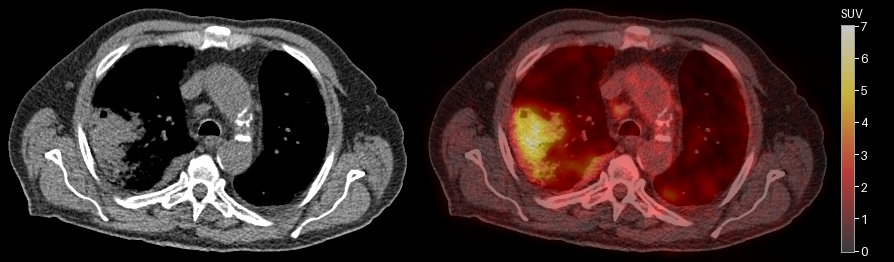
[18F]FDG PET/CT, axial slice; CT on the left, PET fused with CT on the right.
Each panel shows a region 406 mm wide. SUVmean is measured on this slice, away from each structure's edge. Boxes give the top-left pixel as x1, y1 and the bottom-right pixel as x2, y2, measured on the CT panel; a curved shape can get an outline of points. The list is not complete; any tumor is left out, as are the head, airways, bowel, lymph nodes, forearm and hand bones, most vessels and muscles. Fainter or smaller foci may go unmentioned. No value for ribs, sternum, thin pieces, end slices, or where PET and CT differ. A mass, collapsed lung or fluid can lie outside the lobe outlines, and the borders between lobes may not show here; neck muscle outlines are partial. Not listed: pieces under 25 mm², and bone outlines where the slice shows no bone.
The slice passes through the chest.
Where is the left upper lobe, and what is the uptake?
At x1=251 y1=51 x2=326 y2=193; SUVmean 1.1.
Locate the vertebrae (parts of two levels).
At x1=188 y1=156 x2=218 y2=179 and outline 191,179 204,180 205,182 212,183 212,190 215,194 215,201 224,203 229,208 230,215 224,215 212,202 204,201 205,196 208,193 208,186 203,181 196,182 192,185 192,189 190,190 192,191 193,199 182,199 181,201 170,205 169,207 165,207 162,204 165,200 169,199 174,194 184,193 187,190 and x1=193 y1=203 x2=204 y2=219.
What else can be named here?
Aorta: x1=207 y1=65 x2=250 y2=132 and x1=217 y1=139 x2=252 y2=175; SUVmean 1.8
Right upper lobe: x1=93 y1=46 x2=195 y2=192; SUVmean 1.6
Sternum: x1=200 y1=27 x2=230 y2=48
Right scapula: outline 54,149 59,150 61,154 61,161 69,184 78,193 96,202 106,219 101,216 97,206 91,200 77,195 67,185 61,167 46,156 46,153
Right deep back muscles: x1=157 y1=203 x2=190 y2=224; SUVmean 0.9
Left ribs: x1=284 y1=45 x2=318 y2=76 and outline 331,154 332,159 330,160 329,169 320,187 304,204 299,205 310,192 311,186 318,178 and outline 221,180 224,182 224,192 240,206 237,216 233,214 230,207 216,191 216,185 and x1=241 y1=208 x2=269 y2=224
Left scapula: outline 354,169 363,174 349,183 345,196 336,206 321,217 306,222 297,235 292,236 292,233 307,219 316,218 333,206 344,192 348,172
Right ribs: x1=96 y1=46 x2=126 y2=76 and x1=79 y1=128 x2=98 y2=179 and outline 185,174 185,185 161,202 127,207 116,199 130,199 161,191 175,184
Left deep back muscles: x1=202 y1=208 x2=233 y2=230; SUVmean 0.8
An area of increased uptake lies in the chest, right of the midline, next to the right upper lobe, covering x1=93 y1=106 x2=145 y2=180; peak SUV 6.3 in this picture. A focus of increased uptake lies in the left lung field, at x1=245 y1=191 x2=253 y2=196; peak SUV 3.3 in this picture.